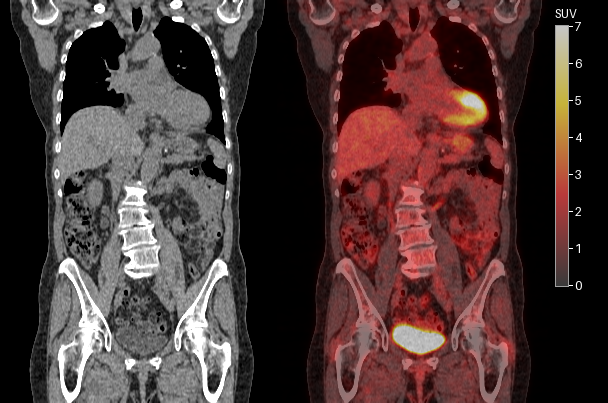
FDG PET/CT, coronal reformat; left: CT; right: fused PET/CT.
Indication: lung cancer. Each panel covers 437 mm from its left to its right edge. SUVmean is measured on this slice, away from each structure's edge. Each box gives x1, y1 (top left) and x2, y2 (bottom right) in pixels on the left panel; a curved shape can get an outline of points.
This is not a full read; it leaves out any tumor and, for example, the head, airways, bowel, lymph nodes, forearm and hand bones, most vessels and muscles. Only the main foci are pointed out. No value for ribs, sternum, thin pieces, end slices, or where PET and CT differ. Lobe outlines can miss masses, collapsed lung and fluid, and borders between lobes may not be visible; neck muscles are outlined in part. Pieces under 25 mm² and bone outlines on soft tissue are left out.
The plane lies in the middle of the trunk.
Urinary bladder, x1=116 y1=326 x2=166 y2=353, peak above SUV 7, the top of the scale. Right kidney x1=87 y1=178 x2=102 y2=207: SUVmean 2.1. Liver, x1=59 y1=107 x2=142 y2=183, SUVmean 2.5. Left lower lobe: x1=214 y1=133 x2=224 y2=141. Right lower lobe: outline 92,99 102,99 109,103 122,102 119,106 93,104 92,106 79,108 70,114 61,132 61,111 77,101 91,101. Right middle lobe x1=61 y1=84 x2=122 y2=110: SUVmean 0.6. Left upper lobe, x1=155 y1=17 x2=222 y2=132, SUVmean 0.6. Right upper lobe, x1=63 y1=22 x2=123 y2=91, SUVmean 0.5. Pancreas x1=167 y1=154 x2=201 y2=164: SUVmean 2.1. Spleen, x1=207 y1=139 x2=225 y2=168, SUVmean 1.9. The stomach is at x1=164 y1=135 x2=197 y2=153, SUVmean 2.8. The left thyroid lobe is at x1=142 y1=2 x2=145 y2=16. Right thyroid lobe at x1=125 y1=0 x2=130 y2=20. Myocardium outline 179,88 196,92 205,99 208,105 208,119 205,123 194,128 174,128 164,119 168,118 176,124 191,124 202,117 202,105 199,101 194,96 174,93: SUVmean 4.1. The left atrium is at x1=131 y1=82 x2=172 y2=115, SUVmean 2.0. Right atrium x1=129 y1=105 x2=143 y2=117: SUVmean 2.0. Left ventricle x1=166 y1=94 x2=202 y2=123: SUVmean 4.1. Aorta x1=140 y1=144 x2=160 y2=183 and x1=134 y1=37 x2=159 y2=59: SUVmean 1.9. Left iliac artery: x1=170 y1=296 x2=174 y2=303. Left iliac vein x1=155 y1=268 x2=166 y2=290: SUVmean 1.7. Left external iliac vein at x1=167 y1=300 x2=173 y2=310. Right iliac vein at x1=118 y1=272 x2=124 y2=280. The inferior vena cava is at x1=111 y1=144 x2=133 y2=198 and x1=125 y1=109 x2=145 y2=138, SUVmean 1.9. The pulmonary artery is at x1=118 y1=56 x2=163 y2=83, SUVmean 1.6. Left gluteus medius, x1=214 y1=276 x2=232 y2=336, SUVmean 1.0. Right gluteus medius, x1=48 y1=276 x2=69 y2=342, SUVmean 0.8. The left gluteus minimus is at outline 211,292 213,294 213,320 222,334 221,338 217,338 213,328 207,321 207,300, SUVmean 1.0. Right gluteus minimus outline 71,283 76,289 80,302 79,316 76,325 69,333 63,338 59,338 68,323 71,309 73,308: SUVmean 1.0. The left iliopsoas is at outline 152,206 156,208 163,226 173,238 179,251 184,290 186,291 191,283 208,270 201,290 183,312 179,312 162,271 161,246 155,233 155,221 150,216 150,208, SUVmean 0.9. The right iliopsoas is at x1=80 y1=229 x2=121 y2=312, SUVmean 0.9. Left ilium and acetabulum, outline 216,259 224,262 227,275 219,276 208,292 203,313 207,325 205,329 193,329 189,333 183,333 180,336 180,348 176,350 174,336 179,321 183,313 192,305 197,294 202,290 209,275 211,264, SUVmean 1.2. Left pubic bone at x1=150 y1=356 x2=160 y2=368. The right ilium and acetabulum are at outline 67,257 74,261 86,290 105,321 110,334 110,348 108,351 102,335 97,335 93,331 83,331 79,325 83,314 79,294 70,277 64,271 61,273 59,271 61,262, SUVmean 1.3. Right pubic bone at x1=125 y1=358 x2=135 y2=368. The sacrum is at x1=128 y1=272 x2=150 y2=278. The left clavicle is at x1=170 y1=0 x2=180 y2=8. Right clavicle at x1=94 y1=4 x2=103 y2=12. The left femur is at x1=184 y1=328 x2=230 y2=402, SUVmean 0.7. Right femur x1=58 y1=328 x2=101 y2=402: SUVmean 0.7. Left humerus, x1=217 y1=0 x2=241 y2=23, SUVmean 0.6. Right humerus, x1=32 y1=0 x2=57 y2=23, SUVmean 0.6. Vertebrae (parts of four levels), x1=122 y1=187 x2=145 y2=205 and x1=118 y1=208 x2=149 y2=226 and x1=120 y1=225 x2=155 y2=248 and x1=124 y1=246 x2=159 y2=267, SUVmean 2.1. Right ribs at x1=90 y1=22 x2=102 y2=27 and x1=75 y1=30 x2=81 y2=38 and x1=66 y1=41 x2=70 y2=48 and x1=61 y1=54 x2=66 y2=63 and x1=59 y1=71 x2=64 y2=80 and x1=57 y1=90 x2=62 y2=100 and x1=56 y1=114 x2=60 y2=123 and x1=56 y1=141 x2=59 y2=151 and x1=54 y1=169 x2=58 y2=177 and x1=57 y1=189 x2=60 y2=196. Left ribs: x1=172 y1=17 x2=182 y2=21 and x1=192 y1=24 x2=198 y2=31 and x1=205 y1=36 x2=210 y2=44 and x1=211 y1=51 x2=216 y2=57 and x1=216 y1=66 x2=219 y2=76 and x1=219 y1=88 x2=224 y2=98 and x1=222 y1=111 x2=226 y2=121 and x1=225 y1=137 x2=229 y2=147 and x1=228 y1=163 x2=230 y2=171 and x1=226 y1=189 x2=227 y2=198.